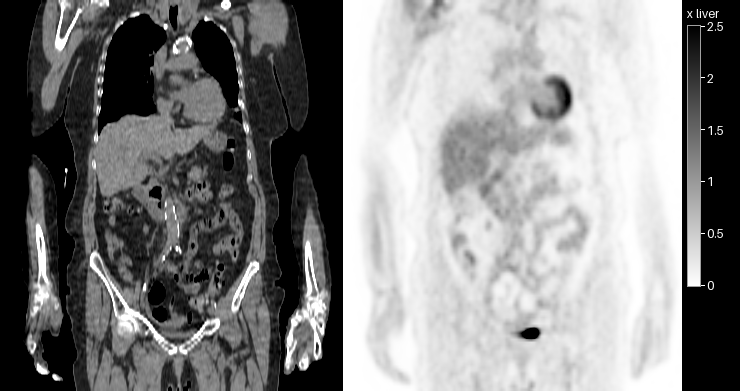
18F-FDG PET/CT, coronal slice; CT on the left, PET in inverted gray scale on the right.
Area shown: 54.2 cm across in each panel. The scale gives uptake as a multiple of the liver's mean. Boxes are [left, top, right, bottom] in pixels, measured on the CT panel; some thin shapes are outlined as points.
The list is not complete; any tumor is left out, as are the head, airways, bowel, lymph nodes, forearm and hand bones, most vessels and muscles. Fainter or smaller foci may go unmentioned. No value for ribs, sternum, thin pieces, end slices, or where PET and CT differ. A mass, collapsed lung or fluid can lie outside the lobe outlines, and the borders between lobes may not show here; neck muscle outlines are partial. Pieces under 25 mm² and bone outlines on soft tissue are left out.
The plane lies in the middle of the trunk.
Structures:
- Urinary bladder: [163, 332, 194, 337]; peak above 2.5 times the liver's mean, the top of the scale
- Liver: [97, 116, 212, 196]; mean uptake on this slice 1.0 times the whole liver's mean
- Right lower lobe: [98, 75, 154, 130]; mean uptake 0.3 times the liver's
- Right middle lobe: [105, 63, 153, 93]; mean uptake 0.3 times the liver's
- Left upper lobe: [192, 22, 238, 105] and [236, 113, 241, 121]; mean uptake 0.3 times the liver's
- Right upper lobe: [106, 16, 165, 68]; mean uptake 0.2 times the liver's
- Pancreas: [188, 166, 206, 180]; mean uptake 0.5 times the liver's
- Stomach: [204, 128, 227, 152]; mean uptake 0.8 times the liver's
- Left thyroid lobe: [178, 0, 189, 24]; mean uptake 0.6 times the liver's
- Right thyroid lobe: [160, 0, 167, 18]
- Myocardium: outline 199,78 213,78 222,91 222,96 225,100 225,112 216,121 191,121 190,118 185,118 185,106 188,113 192,113 193,116 200,116 201,119 208,119 209,116 214,116 215,113 219,112 220,103 215,88 212,87 211,83 195,83; peak above 2.5 times the liver's mean, the top of the scale
- Left atrium: [171, 75, 193, 102]
- Right atrium: [157, 97, 175, 112]; mean uptake 0.8 times the liver's
- Left ventricle: [186, 84, 219, 118]; mean uptake 1.1 times the liver's
- Aorta: [164, 197, 178, 240] and [175, 41, 187, 49]; mean uptake 0.7 times the liver's
- Left common iliac artery: [174, 241, 180, 252]
- Left external iliac or femoral artery: [211, 300, 216, 309]
- Right common iliac artery: [157, 241, 173, 262]
- Right iliac artery: [141, 285, 145, 299]
- Left external iliac or femoral vein: [208, 307, 214, 315]
- Right external iliac vein: [140, 300, 145, 309]
- Inferior vena cava: [158, 109, 173, 124]
- Portal and splenic vein: [143, 153, 162, 165]
- Pulmonary artery: [165, 53, 195, 68]; mean uptake 0.7 times the liver's
- Left gluteus medius: [256, 297, 259, 306]
- Right gluteus medius: [86, 275, 99, 331]; mean uptake 0.4 times the liver's
- Left gluteus minimus: [242, 278, 256, 318]
- Right gluteus minimus: [98, 275, 110, 324]; mean uptake 0.3 times the liver's
- Left iliopsoas: [216, 272, 244, 346]; mean uptake 0.3 times the liver's
- Right iliopsoas: outline 109,275 112,275 118,285 121,285 122,288 129,288 130,291 134,291 137,285 137,309 129,309 126,300 116,290 and [113, 338, 128, 356]; mean uptake 0.3 times the liver's
- Left pubic bone: outline 208,319 219,319 216,331 212,331 211,334 204,334 187,352 180,352 179,347 181,344 185,344 190,338 194,338; mean uptake 0.4 times the liver's
- Left ilium: outline 250,263 257,263 258,268 247,282 238,309 232,312 231,307 236,291 241,287; mean uptake 0.4 times the liver's
- Right hip bone: outline 92,253 99,253 99,259 105,274 126,303 128,309 134,310 135,313 143,316 154,328 157,335 164,338 168,344 173,344 176,347 175,352 171,352 170,356 168,350 163,349 152,334 138,334 129,321 124,321 123,318 116,318 111,294 103,278 90,265; mean uptake 0.5 times the liver's
- Left clavicle: [222, 0, 229, 8]
- Right femur: [118, 319, 132, 334]
- Right humerus: [56, 0, 88, 49]; mean uptake 0.7 times the liver's
- Right scapula: [91, 0, 107, 5]
- Right ribs: [131, 9, 138, 18] and [115, 19, 121, 30] and [103, 50, 105, 58] and [100, 66, 104, 71] and [98, 75, 102, 83] and [98, 88, 102, 96] and [97, 103, 99, 115] and [94, 131, 96, 143] and [92, 160, 94, 168]
- Left ribs: [204, 13, 211, 21] and [220, 25, 225, 30] and [231, 38, 235, 46] and [234, 53, 238, 58] and [236, 66, 241, 74] and [238, 78, 241, 87] and [238, 100, 243, 108] and [243, 122, 248, 134] and [247, 150, 250, 159]
On PET there is increased uptake at [177, 328, 196, 337], in or next to the urinary bladder (peak above 2.5 times the liver's mean, the top of the scale).
Focal uptake at the level of the lower neck, 12 cm right of the midline, next to the right scapula, at [92, 3, 96, 5]: peak uptake 1.5 times the liver's mean.